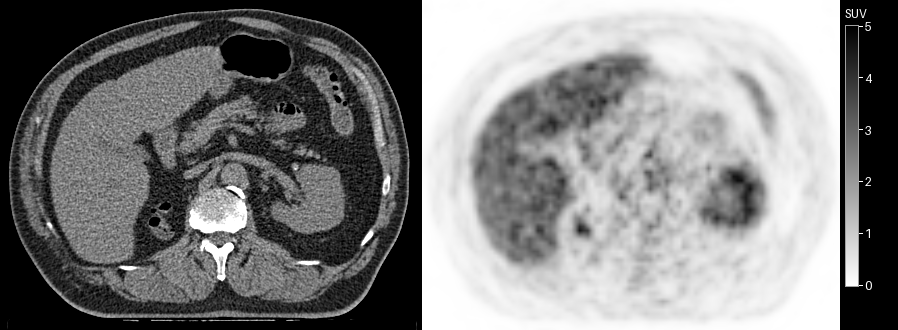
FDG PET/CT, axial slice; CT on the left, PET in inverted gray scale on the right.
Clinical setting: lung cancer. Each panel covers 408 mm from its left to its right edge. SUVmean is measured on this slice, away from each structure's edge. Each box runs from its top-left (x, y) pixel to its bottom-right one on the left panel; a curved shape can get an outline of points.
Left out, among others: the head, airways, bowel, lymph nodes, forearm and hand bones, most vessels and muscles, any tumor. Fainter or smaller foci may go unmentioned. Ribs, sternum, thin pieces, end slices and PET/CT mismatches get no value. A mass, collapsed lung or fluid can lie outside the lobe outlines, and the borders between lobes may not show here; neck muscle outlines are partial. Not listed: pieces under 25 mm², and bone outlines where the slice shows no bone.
The slice passes through the abdomen.
Gallbladder at (132, 146) to (147, 158) and (103, 142) to (110, 147). Left kidney, (272, 165) to (344, 233), SUVmean about 3.2, similar to the liver. Liver (49, 46) to (220, 262): SUVmean about 2.9. Pancreas outline (241, 95) (250, 97) (256, 113) (263, 115) (262, 121) (259, 117) (246, 119) (243, 116) (219, 128) (197, 131) (193, 139) (199, 147) (193, 151) (181, 150) (184, 132) (191, 128) (192, 123) (218, 105) (236, 100) and (295, 145) to (314, 156) and (272, 139) to (288, 147) and (264, 125) to (273, 131): SUVmean about 1.4, below the liver. The stomach is at (209, 32) to (293, 97), SUVmean about 0.4, well below the liver. Aorta (221, 163) to (245, 184): SUVmean about 2.5, similar to the liver. The inferior vena cava is at (184, 165) to (203, 178). Portal and splenic vein at (194, 129) to (216, 145) and (224, 123) to (254, 134). Left deep back muscles (229, 249) to (314, 298): SUVmean about 0.7. Right deep back muscles (127, 254) to (213, 298): SUVmean about 0.7. Right psoas at (186, 225) to (190, 233). Vertebrae (parts of two levels): (189, 203) to (245, 231) and (201, 240) to (207, 248) and (206, 243) to (233, 279). The right rib is at (120, 266) to (134, 268). Left ribs: (383, 175) to (390, 193) and (361, 229) to (373, 244) and (298, 260) to (319, 264).
Increased uptake in or close to the left kidney lies at (310, 174) to (321, 182) and (322, 185) to (329, 203); brightest of these: peak SUV 4.7 in this picture.